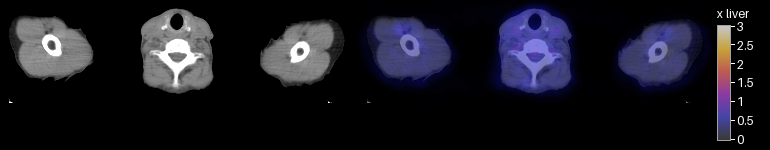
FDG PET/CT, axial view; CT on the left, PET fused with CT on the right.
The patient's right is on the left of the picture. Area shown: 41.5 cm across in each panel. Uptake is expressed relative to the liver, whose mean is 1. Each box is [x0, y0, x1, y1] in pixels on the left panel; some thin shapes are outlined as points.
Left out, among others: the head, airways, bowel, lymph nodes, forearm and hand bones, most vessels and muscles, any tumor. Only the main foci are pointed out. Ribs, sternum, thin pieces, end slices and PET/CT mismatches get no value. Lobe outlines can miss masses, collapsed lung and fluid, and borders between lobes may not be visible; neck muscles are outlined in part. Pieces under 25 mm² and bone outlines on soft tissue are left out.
Lower neck.
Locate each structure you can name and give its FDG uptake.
Left deep back muscles (part) at [182, 71, 195, 83]. Right deep back muscles (part) at [153, 65, 168, 81]. The left humerus is at [291, 42, 309, 62], mean uptake 0.4 times the liver's. Right humerus [42, 35, 60, 55]: mean uptake 0.4 times the liver's. The cervical vertebrae (parts of two levels) are at [167, 39, 187, 49] and outline 166,46 176,50 187,46 191,53 202,54 177,74 176,86 173,70 156,54 151,53 154,50 164,51.